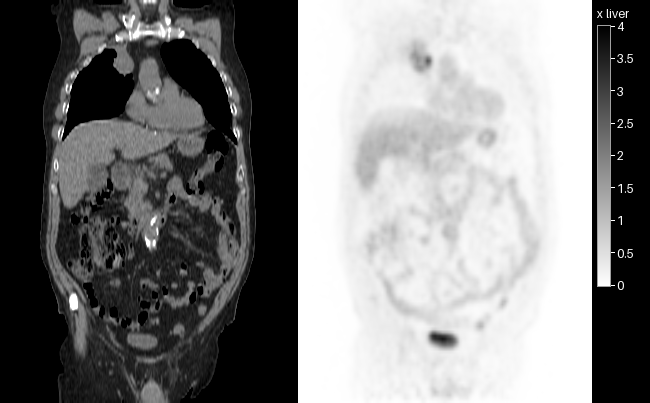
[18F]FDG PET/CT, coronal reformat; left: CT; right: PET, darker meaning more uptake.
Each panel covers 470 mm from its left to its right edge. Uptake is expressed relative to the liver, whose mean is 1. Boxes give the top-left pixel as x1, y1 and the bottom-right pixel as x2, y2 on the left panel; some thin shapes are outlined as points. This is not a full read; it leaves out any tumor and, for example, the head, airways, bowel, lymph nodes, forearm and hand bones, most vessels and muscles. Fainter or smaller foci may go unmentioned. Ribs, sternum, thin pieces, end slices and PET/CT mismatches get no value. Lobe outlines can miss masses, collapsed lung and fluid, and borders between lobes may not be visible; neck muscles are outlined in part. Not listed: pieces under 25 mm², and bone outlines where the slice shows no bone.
The plane lies in the front part of the trunk.
[{"structure": "urinary bladder", "location": "x1=127 y1=334 x2=156 y2=349", "uptake": "peak uptake 3.6 times the liver's mean"}, {"structure": "gallbladder", "location": "x1=88 y1=166 x2=107 y2=190", "uptake": "mean uptake 0.4 times the liver's"}, {"structure": "liver", "location": "x1=59 y1=119 x2=182 y2=208", "uptake": "here 0.9 times the whole liver's mean"}, {"structure": "left lower lobe", "location": "x1=229 y1=131 x2=235 y2=140"}, {"structure": "right lower lobe", "location": "outline 68,109 77,109 78,112 96,112 97,109 119,109 119,111 112,118 88,118 87,121 78,121 63,136 68,121"}, {"structure": "right middle lobe", "location": "x1=69 y1=72 x2=132 y2=111", "uptake": "mean uptake 0.2 times the liver's"}, {"structure": "left upper lobe", "location": "x1=162 y1=41 x2=229 y2=133", "uptake": "mean uptake 0.2 times the liver's"}, {"structure": "right upper lobe", "location": "outline 105,50 112,50 109,56 112,68 119,75 131,75 131,80 107,77 106,74 96,74 95,71 83,71 83,69 88,68 95,56 101,56", "uptake": "mean uptake 0.3 times the liver's"}, {"structure": "pancreas", "location": "x1=124 y1=172 x2=144 y2=218 and x1=153 y1=153 x2=172 y2=171", "uptake": "mean uptake 0.7 times the liver's"}, {"structure": "stomach", "location": "x1=177 y1=134 x2=204 y2=155", "uptake": "mean uptake 0.7 times the liver's"}, {"structure": "myocardium", "location": "x1=167 y1=97 x2=205 y2=130", "uptake": "mean uptake 0.6 times the liver's"}, {"structure": "right atrium", "location": "x1=125 y1=87 x2=148 y2=124", "uptake": "mean uptake 0.6 times the liver's"}, {"structure": "left ventricle", "location": "x1=178 y1=100 x2=201 y2=127", "uptake": "mean uptake 0.6 times the liver's"}, {"structure": "right ventricle", "location": "x1=147 y1=87 x2=180 y2=130", "uptake": "mean uptake 0.7 times the liver's"}, {"structure": "aorta", "location": "x1=139 y1=59 x2=161 y2=96 and x1=143 y1=219 x2=158 y2=249", "uptake": "mean uptake 0.8 times the liver's"}, {"structure": "portal and splenic vein", "location": "x1=160 y1=172 x2=166 y2=177 and x1=143 y1=184 x2=147 y2=190 and x1=117 y1=144 x2=121 y2=149"}, {"structure": "pulmonary artery", "location": "x1=163 y1=78 x2=176 y2=86"}, {"structure": "right ilium", "location": "x1=69 y1=294 x2=77 y2=308"}, {"structure": "left clavicle", "location": "x1=165 y1=19 x2=169 y2=27"}, {"structure": "right clavicle", "location": "x1=123 y1=16 x2=134 y2=30"}, {"structure": "sternum", "location": "x1=130 y1=22 x2=169 y2=40"}, {"structure": "right ribs", "location": "x1=99 y1=44 x2=104 y2=52 and x1=84 y1=59 x2=90 y2=65 and x1=72 y1=72 x2=77 y2=77 and x1=66 y1=84 x2=71 y2=93 and x1=63 y1=103 x2=68 y2=111 and x1=59 y1=128 x2=63 y2=140 and x1=54 y1=159 x2=58 y2=171"}, {"structure": "left ribs", "location": "x1=192 y1=41 x2=198 y2=46 and x1=211 y1=59 x2=215 y2=65 and x1=221 y1=72 x2=225 y2=80 and x1=226 y1=87 x2=231 y2=96 and x1=230 y1=103 x2=236 y2=115 and x1=233 y1=128 x2=239 y2=140 and x1=238 y1=166 x2=243 y2=177"}]
A focus of increased uptake lies in the chest, right of the midline, next to the right upper lobe, at x1=114 y1=50 x2=133 y2=71; peak uptake 2.5 times the liver's mean.